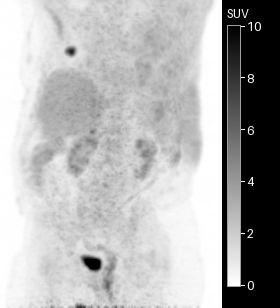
FDG PET of the trunk, maximum intensity projection, left anterior oblique view, rotated 45°, shoulders to thighs, in inverted gray scale.
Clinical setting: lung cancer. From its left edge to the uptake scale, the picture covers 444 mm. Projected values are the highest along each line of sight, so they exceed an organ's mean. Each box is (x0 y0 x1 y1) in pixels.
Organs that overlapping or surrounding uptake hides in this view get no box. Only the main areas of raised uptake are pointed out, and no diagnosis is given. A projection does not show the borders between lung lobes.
| Structure | Location | Uptake |
|---|---|---|
| liver | (33 66 118 141) | projected value about SUV 3.1 |
| right kidney | (63 130 102 180) | peak SUV 4.9 in this picture |
| left kidney | (129 133 161 182) | peak SUV 5.0 in this picture |
| urinary bladder | (77 253 105 273) | peak above SUV 10, the top of the scale |
Focal uptake in the right lung field, in or next to the right upper lobe, at (63 46 77 57): peak SUV 8.9 in this picture. A focus of increased uptake lies in the region below the hip bones, near the midline, at (74 302 86 307); peak SUV 8.4 in this picture.
Further areas of uptake project over the abdomen or pelvis at (101 262 116 292); peak SUV 6.3 in this picture.